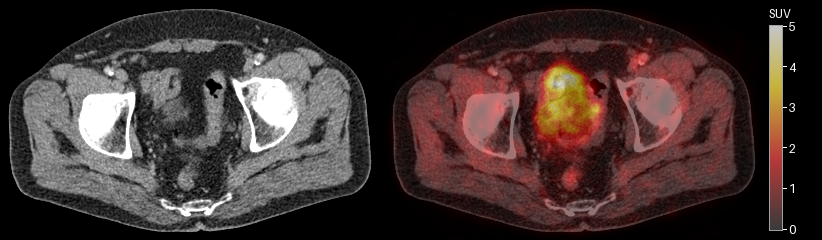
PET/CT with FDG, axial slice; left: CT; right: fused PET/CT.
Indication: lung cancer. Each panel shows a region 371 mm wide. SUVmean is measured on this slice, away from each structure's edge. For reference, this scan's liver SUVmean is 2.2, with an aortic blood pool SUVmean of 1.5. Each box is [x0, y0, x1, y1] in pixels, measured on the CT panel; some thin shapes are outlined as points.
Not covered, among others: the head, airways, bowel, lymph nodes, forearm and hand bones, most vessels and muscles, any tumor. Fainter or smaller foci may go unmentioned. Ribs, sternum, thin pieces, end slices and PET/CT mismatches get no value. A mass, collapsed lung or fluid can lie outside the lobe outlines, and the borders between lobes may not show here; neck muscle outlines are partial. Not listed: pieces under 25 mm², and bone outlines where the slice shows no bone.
Pelvic level.
[{"structure": "urinary bladder", "location": "[167, 109, 188, 120]"}, {"structure": "left external iliac or femoral artery", "location": "[255, 52, 265, 63]"}, {"structure": "right external iliac or femoral artery", "location": "[104, 66, 112, 74]"}, {"structure": "left external iliac or femoral vein", "location": "[244, 58, 254, 71]"}, {"structure": "right external iliac or femoral vein", "location": "[115, 69, 126, 80]"}, {"structure": "left gluteus maximus", "location": "[227, 148, 349, 213]", "uptake": "SUVmean about 0.5"}, {"structure": "right gluteus maximus", "location": "outline 41,158 59,168 100,175 142,189 163,209 163,216 147,219 97,197 47,187 35,174 36,163", "uptake": "SUVmean about 0.5"}, {"structure": "left gluteus medius", "location": "[295, 94, 345, 154]", "uptake": "SUVmean about 0.6"}, {"structure": "right gluteus medius", "location": "[24, 97, 69, 165]", "uptake": "SUVmean about 0.9"}, {"structure": "left gluteus minimus", "location": "outline 318,84 323,88 319,116 299,142 281,148 306,113 313,88", "uptake": "SUVmean about 0.8"}, {"structure": "right gluteus minimus", "location": "outline 58,103 63,104 69,122 94,153 76,148 53,123", "uptake": "SUVmean about 0.8"}, {"structure": "left iliopsoas", "location": "[256, 54, 309, 77]", "uptake": "SUVmean about 0.9"}, {"structure": "right iliopsoas", "location": "[67, 69, 119, 91]", "uptake": "SUVmean about 1.0"}, {"structure": "left ilium and acetabulum", "location": "[232, 77, 297, 151]", "uptake": "SUVmean about 0.7"}, {"structure": "right ilium and acetabulum", "location": "[79, 91, 134, 157]", "uptake": "SUVmean about 0.8"}, {"structure": "sacrum", "location": "outline 227,194 231,197 216,205 209,214 204,213 205,210 192,210 186,216 179,208 167,208 161,204 161,200 166,200 175,208 180,208 184,203 196,200 217,203", "uptake": "SUVmean about 0.3"}, {"structure": "left femur", "location": "[267, 90, 289, 114]"}]
Further areas of uptake in the abdomen or pelvis: [165, 73, 192, 89]; peak over SUV 5, where the scale ends.